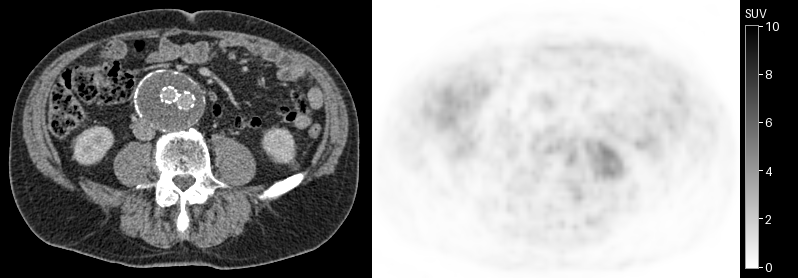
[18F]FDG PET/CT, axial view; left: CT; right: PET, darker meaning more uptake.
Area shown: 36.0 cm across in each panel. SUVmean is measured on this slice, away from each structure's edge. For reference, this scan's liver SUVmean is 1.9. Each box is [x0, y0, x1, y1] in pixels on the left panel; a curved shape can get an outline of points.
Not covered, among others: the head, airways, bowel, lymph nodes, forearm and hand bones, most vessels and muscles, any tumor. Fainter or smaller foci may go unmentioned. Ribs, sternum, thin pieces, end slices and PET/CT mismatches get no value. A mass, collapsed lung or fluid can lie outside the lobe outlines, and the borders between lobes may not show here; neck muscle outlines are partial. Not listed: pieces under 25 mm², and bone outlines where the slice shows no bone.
Level of the iliac crests.
Outlined structures:
Left kidney: [262, 129, 295, 161]; mean SUV 1.9, similar to the liver
Right kidney: [73, 126, 113, 165]; mean SUV 1.7, similar to the liver
Aorta: [137, 72, 201, 131]; mean SUV 0.8, below the liver
IVC: [131, 119, 155, 140]; mean SUV 1.0, below the liver
Left paraspinal muscles: [191, 193, 250, 246]; mean SUV 1.0
Right paraspinal muscles: [122, 198, 175, 245]; mean SUV 0.8
Left psoas muscle: [213, 135, 253, 183]; mean SUV 2.7 outside the focus
Right psoas muscle: [114, 142, 150, 185]; mean SUV 0.9
Left iliac bone: [259, 172, 306, 198]
Vertebrae (parts of two levels): outline 191,129 201,135 206,146 210,174 226,186 217,186 206,198 198,189 188,192 184,201 186,215 179,221 182,209 178,191 168,189 162,195 162,206 157,203 155,186 137,186 152,184 160,178 156,165 159,139 and [163, 190, 176, 205] and [188, 192, 202, 203] and [177, 216, 187, 229]; mean SUV 1.6
A focus of increased uptake lies in the left psoas muscle, at [230, 148, 241, 158]; SUV up to 4.6 here.